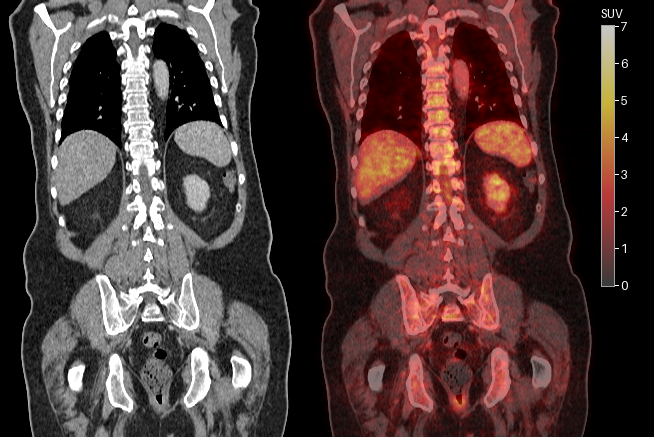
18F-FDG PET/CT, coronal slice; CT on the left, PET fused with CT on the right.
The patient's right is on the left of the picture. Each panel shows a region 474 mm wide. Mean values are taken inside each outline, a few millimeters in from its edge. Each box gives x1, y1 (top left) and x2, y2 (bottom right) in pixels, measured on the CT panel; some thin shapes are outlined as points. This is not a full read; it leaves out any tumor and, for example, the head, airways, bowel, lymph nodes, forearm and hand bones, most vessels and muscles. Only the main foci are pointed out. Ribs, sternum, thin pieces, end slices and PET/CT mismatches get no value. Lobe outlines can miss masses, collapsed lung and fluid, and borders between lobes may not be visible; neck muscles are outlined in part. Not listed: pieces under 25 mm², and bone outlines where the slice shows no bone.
The plane lies in the back part of the trunk.
Left kidney, x1=183 y1=174 x2=210 y2=213, SUVmean 3.7. Liver x1=54 y1=129 x2=116 y2=205: SUVmean 3.1. The left lower lobe is at x1=153 y1=32 x2=221 y2=140, SUVmean 1.0. The right lower lobe is at x1=60 y1=45 x2=120 y2=147, SUVmean 0.9. Left upper lobe at x1=155 y1=23 x2=196 y2=50. The right upper lobe is at x1=82 y1=32 x2=116 y2=61, SUVmean 1.1. Spleen x1=173 y1=122 x2=231 y2=166: SUVmean 3.2. Aorta x1=152 y1=58 x2=169 y2=100: SUVmean 2.3. The left deep back muscles are at x1=154 y1=231 x2=189 y2=284 and x1=135 y1=0 x2=153 y2=14, SUVmean 1.2. Right deep back muscles x1=109 y1=233 x2=144 y2=286 and x1=106 y1=0 x2=127 y2=20: SUVmean 1.2. The left gluteus maximus is at x1=232 y1=302 x2=266 y2=365 and x1=239 y1=416 x2=247 y2=427, SUVmean 0.7. Right gluteus maximus x1=44 y1=319 x2=73 y2=372 and x1=58 y1=390 x2=84 y2=436: SUVmean 0.7. The left gluteus medius is at x1=192 y1=274 x2=222 y2=338 and x1=235 y1=345 x2=240 y2=352, SUVmean 0.9. Right gluteus medius x1=71 y1=278 x2=102 y2=337: SUVmean 0.8. Left hip bone x1=183 y1=347 x2=210 y2=408: SUVmean 2.1. The left ilium is at x1=178 y1=272 x2=198 y2=329, SUVmean 2.5. Right ilium x1=96 y1=274 x2=122 y2=335: SUVmean 2.4. The right hip bone is at x1=105 y1=353 x2=132 y2=412, SUVmean 2.0. Sacrum, x1=118 y1=291 x2=142 y2=329 and x1=157 y1=293 x2=181 y2=325 and x1=141 y1=304 x2=163 y2=320, SUVmean 2.6. Left femur, x1=231 y1=356 x2=250 y2=387, SUVmean 0.5. Right femur, x1=68 y1=366 x2=83 y2=391, SUVmean 0.4. Left scapula, outline 208,0 213,0 213,3 211,6 211,8 210,10 208,11 208,18 210,19 210,22 211,23 211,25 213,28 213,31 214,32 214,37 215,38 215,44 216,45 216,50 219,56 219,59 221,60 221,65 222,66 222,76 223,77 223,80 224,81 224,83 225,84 225,91 222,91 222,66 220,65 220,62 218,59 218,56 215,52 215,45 214,44 214,38 212,35 212,32 211,31 211,26 210,24 208,23 208,21 206,20 204,15 202,14 201,12 198,12 197,10 191,10 190,8 188,8 189,8 190,6 192,6 193,8 203,8 205,4 207,3, SUVmean 1.5. Right scapula outline 38,4 44,4 48,18 57,30 70,23 66,31 59,34 53,56 53,80 51,84 53,104 51,106 51,56 55,36 35,10 35,6: SUVmean 1.2. Vertebrae (parts of 17 levels) x1=128 y1=6 x2=136 y2=14 and outline 150,9 154,11 153,16 144,21 144,27 137,27 134,23 131,23 128,29 122,31 121,24 127,19 140,19 141,21 145,13 and x1=109 y1=15 x2=117 y2=22 and x1=138 y1=28 x2=144 y2=38 and x1=118 y1=30 x2=128 y2=40 and x1=125 y1=45 x2=133 y2=61 and x1=136 y1=45 x2=145 y2=61 and x1=125 y1=62 x2=146 y2=76 and x1=125 y1=79 x2=145 y2=93 and x1=126 y1=94 x2=147 y2=108 and x1=127 y1=109 x2=149 y2=125 and x1=129 y1=126 x2=151 y2=140 and x1=129 y1=141 x2=153 y2=158 and x1=131 y1=159 x2=154 y2=175 and x1=151 y1=178 x2=156 y2=188 and x1=132 y1=180 x2=138 y2=190 and x1=128 y1=195 x2=144 y2=224 and x1=150 y1=197 x2=163 y2=228 and x1=133 y1=216 x2=138 y2=228 and x1=159 y1=216 x2=163 y2=228 and x1=166 y1=223 x2=170 y2=228 and x1=122 y1=225 x2=127 y2=228 and x1=143 y1=227 x2=155 y2=241 and x1=131 y1=240 x2=135 y2=245 and x1=159 y1=240 x2=163 y2=245 and x1=143 y1=248 x2=151 y2=260 and x1=143 y1=268 x2=153 y2=282 and x1=132 y1=283 x2=167 y2=295: SUVmean 3.3. Right ribs at x1=87 y1=17 x2=104 y2=27 and x1=110 y1=32 x2=116 y2=38 and x1=70 y1=43 x2=79 y2=53 and x1=117 y1=47 x2=124 y2=53 and x1=121 y1=60 x2=125 y2=68 and x1=63 y1=62 x2=69 y2=72 and x1=122 y1=75 x2=125 y2=83 and x1=60 y1=79 x2=66 y2=89 and x1=123 y1=92 x2=125 y2=98 and x1=58 y1=94 x2=64 y2=104 and x1=123 y1=107 x2=125 y2=112 and x1=56 y1=109 x2=62 y2=119 and x1=124 y1=122 x2=127 y2=130 and x1=56 y1=129 x2=59 y2=142 and x1=125 y1=143 x2=127 y2=149 and x1=51 y1=156 x2=55 y2=168 and x1=126 y1=163 x2=130 y2=170 and x1=126 y1=184 x2=131 y2=192 and x1=51 y1=188 x2=55 y2=198 and x1=59 y1=218 x2=62 y2=226. The left ribs are at x1=156 y1=9 x2=177 y2=16 and x1=146 y1=28 x2=153 y2=35 and x1=188 y1=28 x2=196 y2=37 and x1=198 y1=43 x2=205 y2=53 and x1=145 y1=45 x2=149 y2=52 and x1=145 y1=58 x2=148 y2=67 and x1=206 y1=62 x2=212 y2=70 and x1=146 y1=77 x2=147 y2=82 and x1=211 y1=77 x2=217 y2=87 and x1=214 y1=96 x2=221 y2=106 and x1=220 y1=116 x2=226 y2=128 and x1=232 y1=143 x2=236 y2=155 and x1=154 y1=143 x2=156 y2=147 and x1=156 y1=161 x2=159 y2=168 and x1=239 y1=174 x2=243 y2=183 and x1=158 y1=180 x2=163 y2=188 and x1=237 y1=203 x2=240 y2=211.
Increased uptake in or close to the left kidney lies at x1=195 y1=180 x2=199 y2=183; peak SUV 5.3 in this picture.